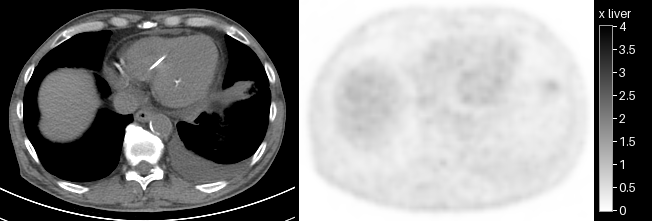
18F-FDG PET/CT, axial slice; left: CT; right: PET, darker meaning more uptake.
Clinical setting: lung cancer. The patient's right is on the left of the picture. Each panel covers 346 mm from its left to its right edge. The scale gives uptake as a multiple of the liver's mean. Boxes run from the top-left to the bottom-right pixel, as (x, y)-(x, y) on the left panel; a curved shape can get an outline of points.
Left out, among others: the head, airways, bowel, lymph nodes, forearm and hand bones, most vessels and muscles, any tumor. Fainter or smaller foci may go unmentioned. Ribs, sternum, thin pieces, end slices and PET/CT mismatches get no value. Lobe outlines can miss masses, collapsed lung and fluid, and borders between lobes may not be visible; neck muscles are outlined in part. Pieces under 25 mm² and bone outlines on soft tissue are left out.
Level of the lung bases and upper abdomen.
| Structure | Location | Uptake |
|---|---|---|
| liver | (40, 71)-(96, 137) | here 0.9 times the whole liver's mean |
| left lower lobe | (177, 81)-(270, 164) | mean uptake 0.4 times the liver's |
| right lower lobe | outline (37, 67) (49, 70) (42, 76) (35, 97) (37, 130) (49, 142) (77, 142) (91, 128) (101, 110) (123, 116) (131, 115) (132, 120) (123, 129) (117, 164) (108, 174) (79, 182) (60, 178) (42, 164) (25, 132) (23, 111) (25, 89) and (95, 74)-(108, 93) | mean uptake 0.3 times the liver's |
| right middle lobe | (38, 30)-(110, 69) | mean uptake 0.2 times the liver's |
| left upper lobe | (224, 37)-(268, 85) | mean uptake 0.2 times the liver's |
| myocardium | outline (196, 35) (209, 37) (218, 49) (219, 64) (213, 82) (197, 102) (184, 107) (167, 106) (154, 95) (151, 80) (168, 55) | mean uptake 0.7 times the liver's |
| right atrium | (110, 68)-(137, 93) | mean uptake 0.6 times the liver's |
| left ventricle | (163, 42)-(212, 98) | mean uptake 0.7 times the liver's |
| right ventricle | (121, 36)-(190, 80) | mean uptake 0.6 times the liver's |
| aorta | (150, 113)-(172, 135) | mean uptake 0.7 times the liver's |
| inferior vena cava | (114, 92)-(137, 114) | mean uptake 0.7 times the liver's |
| left deep back muscles | (148, 181)-(193, 201) | mean uptake 0.4 times the liver's |
| right deep back muscles | (93, 182)-(139, 202) | mean uptake 0.5 times the liver's |
| vertebrae (parts of two levels) | (127, 129)-(160, 148) and (126, 149)-(158, 164) and (151, 168)-(161, 172) and (126, 174)-(162, 188) | - |
| right ribs | (53, 32)-(69, 45) and (24, 66)-(32, 82) and (17, 102)-(22, 119) and (25, 140)-(37, 162) and (58, 182)-(87, 192) | - |
| left ribs | (228, 29)-(248, 43) and (265, 64)-(274, 82) and (269, 103)-(275, 120) and (251, 143)-(265, 164) and (196, 182)-(225, 192) | - |